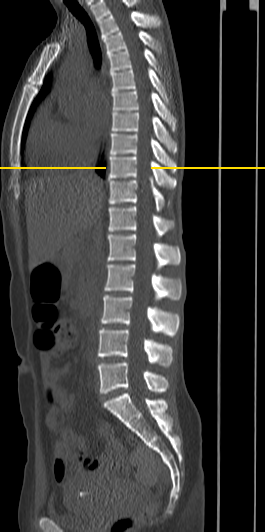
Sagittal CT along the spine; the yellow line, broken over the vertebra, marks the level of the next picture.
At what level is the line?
The slice is at T10.
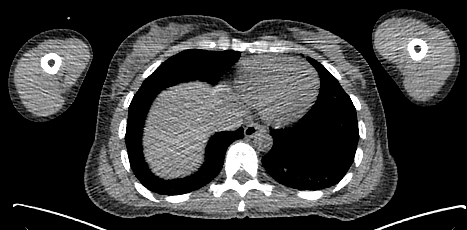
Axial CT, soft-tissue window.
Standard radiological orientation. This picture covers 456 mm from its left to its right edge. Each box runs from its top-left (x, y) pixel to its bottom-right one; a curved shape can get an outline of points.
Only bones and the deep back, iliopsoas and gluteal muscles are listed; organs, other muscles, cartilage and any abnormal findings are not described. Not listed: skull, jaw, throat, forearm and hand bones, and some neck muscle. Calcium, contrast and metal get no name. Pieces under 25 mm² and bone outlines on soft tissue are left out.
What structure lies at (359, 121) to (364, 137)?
Left 7th rib.
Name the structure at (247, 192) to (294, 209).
Left deep back muscles.
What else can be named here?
Right humerus: (41, 53) to (61, 74)
Part of T9: (239, 201) to (243, 209)
Left 9th rib: (333, 173) to (351, 191)
Right 5th rib: (144, 61) to (160, 77)
Left 10th rib: (298, 192) to (320, 199)
Right deep back muscles: (195, 192) to (237, 211)
Right 10th rib: (167, 193) to (189, 202)
Left humerus: (407, 38) to (427, 60)
Right 8th rib: (121, 150) to (129, 171)
T10 vertebra: (212, 143) to (271, 196)
Left 6th rib: (350, 95) to (360, 109)
Right 9th rib: (136, 184) to (157, 202)
Sternum: (230, 40) to (259, 51)
Left 5th rib: (324, 63) to (340, 79)
Right 7th rib: (119, 120) to (126, 137)
Right 6th rib: (124, 93) to (132, 106)
Left 8th rib: (355, 149) to (361, 166)